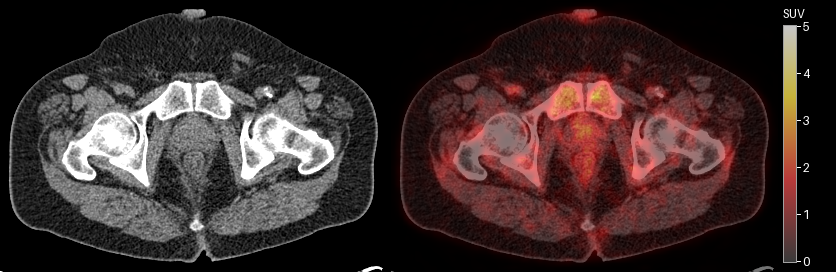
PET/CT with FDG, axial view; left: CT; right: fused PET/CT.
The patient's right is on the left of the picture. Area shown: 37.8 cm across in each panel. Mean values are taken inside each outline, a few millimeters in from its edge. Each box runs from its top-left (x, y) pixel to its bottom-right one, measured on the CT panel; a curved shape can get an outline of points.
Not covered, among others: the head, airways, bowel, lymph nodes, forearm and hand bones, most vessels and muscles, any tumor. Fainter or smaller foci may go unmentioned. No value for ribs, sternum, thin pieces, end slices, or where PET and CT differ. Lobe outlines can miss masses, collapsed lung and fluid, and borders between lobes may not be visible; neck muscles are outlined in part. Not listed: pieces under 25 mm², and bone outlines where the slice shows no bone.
The slice passes through the pelvis.
[{"structure": "left femoral artery", "location": "(264, 87) to (273, 95)"}, {"structure": "right femoral artery", "location": "(115, 84) to (123, 94)"}, {"structure": "left femoral vein", "location": "(255, 87) to (263, 97)"}, {"structure": "right femoral vein", "location": "(124, 87) to (134, 95)"}, {"structure": "left gluteus maximus", "location": "(215, 173) to (334, 234)", "uptake": "SUVmean about 0.6"}, {"structure": "right gluteus maximus", "location": "(52, 175) to (176, 240)", "uptake": "SUVmean about 0.7"}, {"structure": "right gluteus medius", "location": "(50, 149) to (57, 160)"}, {"structure": "left iliopsoas", "location": "(278, 93) to (308, 125)", "uptake": "SUVmean about 0.7"}, {"structure": "right iliopsoas", "location": "(84, 89) to (114, 109)", "uptake": "SUVmean about 0.6"}, {"structure": "left acetabulum and ischium", "location": "(240, 119) to (273, 178)", "uptake": "SUVmean about 1.1"}, {"structure": "left pubic bone", "location": "(195, 81) to (231, 118)", "uptake": "SUVmean about 2.2"}, {"structure": "right acetabulum, ischium and pubic bone", "location": "outline (174, 81) (189, 84) (191, 109) (163, 120) (154, 112) (146, 116) (146, 186) (131, 172) (110, 162) (110, 158) (126, 152) (140, 140) (140, 129) (130, 113) (153, 103)", "uptake": "SUVmean about 1.9"}, {"structure": "coccyx or lowest sacrum", "location": "(190, 218) to (202, 229)"}, {"structure": "left femur", "location": "(253, 113) to (333, 174)", "uptake": "SUVmean about 0.6"}, {"structure": "right femur", "location": "(62, 112) to (136, 179)", "uptake": "SUVmean about 0.5"}]